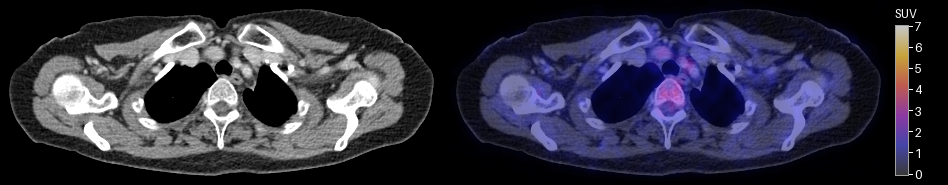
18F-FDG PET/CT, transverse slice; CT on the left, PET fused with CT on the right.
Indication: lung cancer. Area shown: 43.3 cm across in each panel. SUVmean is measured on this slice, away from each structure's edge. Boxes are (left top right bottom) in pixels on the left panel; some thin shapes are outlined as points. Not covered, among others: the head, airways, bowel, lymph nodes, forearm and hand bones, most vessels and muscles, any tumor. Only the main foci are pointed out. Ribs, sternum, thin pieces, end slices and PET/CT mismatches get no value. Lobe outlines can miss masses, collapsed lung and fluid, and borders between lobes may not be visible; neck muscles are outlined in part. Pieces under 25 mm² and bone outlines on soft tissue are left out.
Level of the thoracic inlet.
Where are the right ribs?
At (155 62 172 80) and (133 99 143 111) and (140 118 157 128).
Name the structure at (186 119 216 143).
Right paraspinal muscles, mean SUV 0.7.
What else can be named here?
Left paraspinal muscles: (227 123 254 145); mean SUV 0.7
Left scapula: outline 355,85 364,92 374,93 376,98 371,105 361,106 355,111 357,126 345,146 336,149 347,121 327,101 344,97; mean SUV 1.2
Right humerus: (53 74 88 112); mean SUV 0.8
Left clavicle: (240 26 284 53); mean SUV 0.9
Upper lobe of the right lung: (146 64 214 122); mean SUV 0.6
Left humerus: (356 76 378 94)
Right clavicle: (152 23 204 59); mean SUV 1.0
Left ribs: (270 64 286 81) and (298 101 308 114) and (283 123 300 132)
Right scapula: outline 108,92 114,95 115,106 96,113 92,118 94,129 109,146 102,149 84,133 84,127 92,117 87,113 71,112 88,93 98,99; mean SUV 1.1
Vertebra: (207 78 237 105) and outline 206,110 212,110 217,116 237,112 237,117 227,123 223,130 222,148 218,146 217,127 204,114; mean SUV 2.4
Upper lobe of the left lung: (244 67 296 125); mean SUV 0.6